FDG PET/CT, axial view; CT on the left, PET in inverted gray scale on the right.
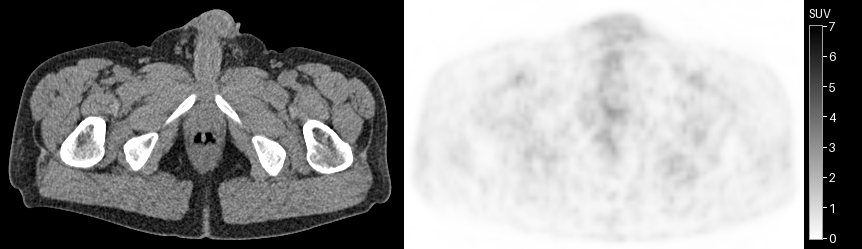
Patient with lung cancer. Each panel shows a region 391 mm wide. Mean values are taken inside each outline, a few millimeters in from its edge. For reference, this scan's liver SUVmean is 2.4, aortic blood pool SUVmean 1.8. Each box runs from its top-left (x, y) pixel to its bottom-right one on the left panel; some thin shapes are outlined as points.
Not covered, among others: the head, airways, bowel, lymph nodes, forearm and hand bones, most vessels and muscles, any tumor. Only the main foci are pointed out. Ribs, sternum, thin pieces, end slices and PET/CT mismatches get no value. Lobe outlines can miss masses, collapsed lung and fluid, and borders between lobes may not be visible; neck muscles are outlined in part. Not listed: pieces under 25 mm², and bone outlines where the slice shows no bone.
Pelvis.
Left gluteus maximus (223, 171) to (366, 223): SUVmean 0.5. The right gluteus maximus is at (43, 167) to (185, 216), SUVmean 0.5. Left iliopsoas, (297, 90) to (326, 116), SUVmean 0.7. Right iliopsoas, (84, 88) to (111, 112), SUVmean 0.6. The left ischium is at (252, 136) to (285, 175), SUVmean 1.1. Left inferior pubic (ischiopubic) ramus: outline (215, 94) (219, 94) (228, 103) (229, 107) (239, 117) (240, 124) (227, 118) (215, 101). Right ischium, (124, 133) to (157, 170), SUVmean 1.0. Right pubic bone at (166, 94) to (194, 122). Left femur (303, 119) to (352, 173): SUVmean 0.5. Right femur, (60, 116) to (105, 167), SUVmean 0.5.